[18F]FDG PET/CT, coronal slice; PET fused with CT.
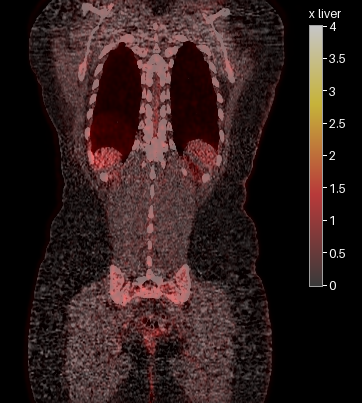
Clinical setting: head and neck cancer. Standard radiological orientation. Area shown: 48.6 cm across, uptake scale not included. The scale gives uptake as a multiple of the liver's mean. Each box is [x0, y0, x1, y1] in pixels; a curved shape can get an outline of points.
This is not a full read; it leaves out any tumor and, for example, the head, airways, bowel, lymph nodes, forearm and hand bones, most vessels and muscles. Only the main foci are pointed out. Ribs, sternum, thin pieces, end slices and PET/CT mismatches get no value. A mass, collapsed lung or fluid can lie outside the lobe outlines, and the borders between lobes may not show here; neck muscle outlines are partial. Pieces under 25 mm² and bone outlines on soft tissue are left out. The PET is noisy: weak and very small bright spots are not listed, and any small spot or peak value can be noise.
The plane lies in the back part of the trunk.
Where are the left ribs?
At [175, 34, 186, 41] and [200, 45, 209, 55] and [171, 47, 176, 53] and [168, 60, 172, 66] and [209, 63, 214, 72] and [165, 73, 169, 83] and [212, 78, 218, 85] and [165, 89, 169, 99] and [217, 94, 221, 102] and [166, 104, 169, 113] and [219, 110, 221, 119] and [166, 123, 171, 129] and [219, 130, 222, 141] and [168, 139, 175, 148] and [217, 155, 220, 165] and [181, 170, 185, 175] and [203, 173, 207, 181].
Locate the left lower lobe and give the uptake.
At [170, 42, 218, 154]; mean uptake 0.3 times the liver's.
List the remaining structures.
Right ilium: [110, 265, 123, 304]; mean uptake 0.8 times the liver's
Vertebrae (parts of 16 levels): [154, 25, 156, 28] and [154, 35, 156, 39] and [153, 44, 158, 52] and [139, 48, 146, 56] and [165, 48, 171, 56] and [147, 54, 164, 63] and [142, 63, 167, 74] and [158, 73, 164, 85] and [146, 75, 152, 85] and [146, 91, 151, 100] and [161, 92, 164, 100] and [145, 106, 151, 116] and [159, 106, 164, 116] and [142, 119, 152, 141] and [157, 120, 164, 140] and [140, 138, 166, 160] and [161, 160, 164, 166] and [142, 163, 144, 166] and [150, 167, 155, 178] and [150, 186, 153, 195] and [148, 207, 152, 216] and [148, 224, 151, 232] and [147, 240, 150, 248] and [147, 256, 150, 264]; mean uptake 0.6 times the liver's
Liver: [93, 148, 119, 170]; mean uptake on this slice 1.1 times the whole liver's mean
Left ilium: [176, 264, 189, 302]; mean uptake 0.8 times the liver's
Right lower lobe: [90, 54, 140, 159]; mean uptake 0.4 times the liver's
Spleen: [184, 141, 214, 170]; mean uptake 0.7 times the liver's
Right upper lobe: [103, 42, 132, 66]
Right gluteus maximus: [68, 284, 128, 402]; mean uptake 0.3 times the liver's
Right ribs: [122, 34, 133, 41] and [100, 45, 109, 58] and [132, 45, 139, 53] and [137, 60, 142, 68] and [95, 64, 101, 75] and [140, 73, 144, 84] and [93, 79, 98, 88] and [142, 88, 145, 99] and [90, 95, 95, 103] and [139, 104, 144, 112] and [87, 110, 92, 118] and [138, 122, 143, 128] and [85, 127, 89, 137] and [132, 141, 139, 148] and [89, 151, 92, 162] and [100, 173, 106, 181]
Sacrum: [120, 268, 179, 304]; mean uptake 0.9 times the liver's
Right scapula: outline 84,3 89,3 97,9 105,9 109,6 110,8 91,35 85,59 84,74 80,80 78,77 79,64 84,59 92,29 99,21 94,12 82,9 82,4; mean uptake 0.4 times the liver's
Left gluteus maximus: [175, 280, 233, 402]; mean uptake 0.3 times the liver's
Left scapula: outline 221,9 227,9 228,12 215,18 213,27 221,38 227,62 232,72 232,81 226,72 225,59 220,42 203,17 204,13 205,15 213,15; mean uptake 0.4 times the liver's
Left deep back muscles: [153, 157, 191, 277] and [159, 15, 175, 49]; mean uptake 0.3 times the liver's
Right deep back muscles: [109, 154, 149, 277] and [136, 16, 153, 52]; mean uptake 0.3 times the liver's